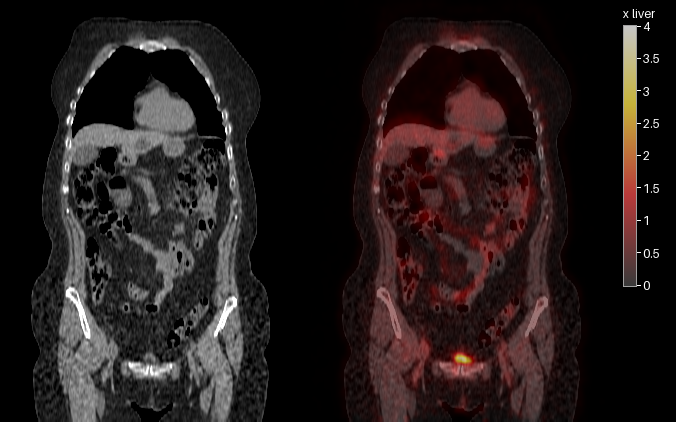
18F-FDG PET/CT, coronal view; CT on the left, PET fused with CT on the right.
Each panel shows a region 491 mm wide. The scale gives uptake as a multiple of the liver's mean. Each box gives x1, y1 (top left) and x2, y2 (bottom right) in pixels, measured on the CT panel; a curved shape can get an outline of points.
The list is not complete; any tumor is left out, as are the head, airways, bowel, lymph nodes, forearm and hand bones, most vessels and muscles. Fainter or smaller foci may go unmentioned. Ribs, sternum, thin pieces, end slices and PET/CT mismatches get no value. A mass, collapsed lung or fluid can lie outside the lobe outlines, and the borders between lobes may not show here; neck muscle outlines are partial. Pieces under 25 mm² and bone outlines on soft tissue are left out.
The plane lies in the front part of the trunk.
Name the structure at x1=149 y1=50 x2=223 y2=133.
Left upper lobe, mean uptake 0.2 times the liver's.
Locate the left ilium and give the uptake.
Outline 229,297 234,297 236,305 233,306 231,312 226,316 220,330 215,333 221,321 226,300 228,300; mean uptake 0.5 times the liver's.
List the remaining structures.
Left external iliac or femoral vein: x1=187 y1=350 x2=195 y2=371
Left ribs: x1=191 y1=59 x2=194 y2=65 and x1=205 y1=78 x2=209 y2=83 and x1=215 y1=94 x2=219 y2=102 and x1=222 y1=113 x2=226 y2=118 and x1=225 y1=125 x2=230 y2=133 and x1=228 y1=147 x2=231 y2=158 and x1=230 y1=178 x2=234 y2=187
Left ventricle: x1=171 y1=106 x2=190 y2=127; mean uptake 0.6 times the liver's
Right gluteus minimus: x1=70 y1=300 x2=80 y2=340
Stomach: x1=163 y1=138 x2=184 y2=155 and x1=119 y1=153 x2=136 y2=165; mean uptake 0.5 times the liver's
Sternum: x1=141 y1=41 x2=165 y2=52
Right upper lobe: x1=92 y1=47 x2=148 y2=87; mean uptake 0.2 times the liver's
Left lower lobe: x1=219 y1=131 x2=225 y2=137
Myocardium: x1=165 y1=100 x2=195 y2=130
Left pubic bone near the pubic tubercle: x1=150 y1=363 x2=171 y2=374
Right external iliac or femoral artery: x1=109 y1=338 x2=113 y2=346
Right ilium: outline 68,288 74,288 77,291 85,321 88,325 89,337 86,337 84,333 77,306 69,296 66,296; mean uptake 0.5 times the liver's
Gallbladder: x1=73 y1=147 x2=97 y2=165; mean uptake 0.5 times the liver's
Left iliopsoas: x1=196 y1=309 x2=222 y2=374; mean uptake 0.4 times the liver's
Right pubic bone near the pubic tubercle: x1=129 y1=363 x2=148 y2=374
Right ribs: x1=109 y1=50 x2=113 y2=55 and x1=91 y1=72 x2=94 y2=77 and x1=78 y1=88 x2=82 y2=93 and x1=70 y1=103 x2=75 y2=108 and x1=67 y1=116 x2=72 y2=124 and x1=66 y1=138 x2=70 y2=149 and x1=64 y1=163 x2=68 y2=171 and x1=63 y1=184 x2=67 y2=193
Right middle lobe: x1=72 y1=81 x2=139 y2=133; mean uptake 0.2 times the liver's
Right femoral artery: x1=103 y1=369 x2=105 y2=374
Liver: x1=71 y1=125 x2=170 y2=155; here 0.7 times the whole liver's mean
Left external iliac or femoral artery: x1=191 y1=341 x2=195 y2=349
Right iliopsoas: x1=84 y1=313 x2=107 y2=371; mean uptake 0.5 times the liver's
Right gluteus medius: x1=60 y1=309 x2=71 y2=340
Left gluteus minimus: x1=226 y1=316 x2=234 y2=330
Right external iliac or femoral vein: x1=107 y1=344 x2=117 y2=371
Left femoral artery: x1=196 y1=366 x2=200 y2=371
Right ventricle: x1=137 y1=84 x2=173 y2=133; mean uptake 0.7 times the liver's
Urinary bladder: x1=145 y1=353 x2=155 y2=362